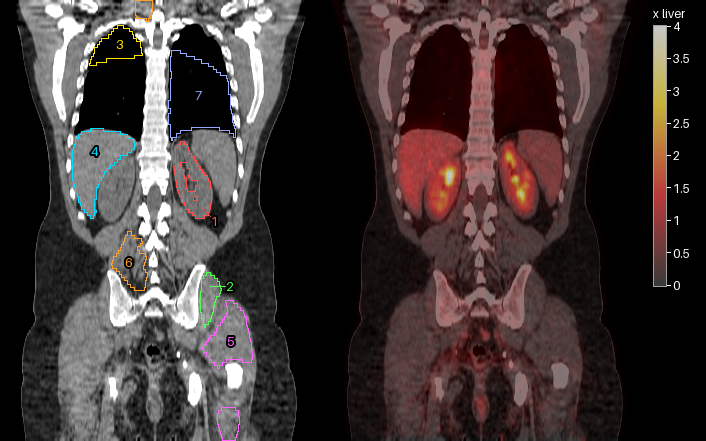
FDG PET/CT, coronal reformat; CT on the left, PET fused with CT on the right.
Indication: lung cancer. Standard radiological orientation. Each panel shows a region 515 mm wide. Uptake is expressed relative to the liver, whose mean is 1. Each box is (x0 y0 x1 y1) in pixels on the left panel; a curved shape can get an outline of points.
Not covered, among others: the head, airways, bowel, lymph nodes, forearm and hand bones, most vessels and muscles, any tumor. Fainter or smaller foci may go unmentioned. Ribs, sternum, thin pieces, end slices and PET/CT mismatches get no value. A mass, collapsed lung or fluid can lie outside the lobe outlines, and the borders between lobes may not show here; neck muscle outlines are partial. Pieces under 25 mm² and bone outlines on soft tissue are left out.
The plane lies in the back part of the trunk.
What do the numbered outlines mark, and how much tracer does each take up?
1: left kidney, mean uptake 1.2 times the liver's
2: left gluteus medius, mean uptake 0.2 times the liver's
3: right upper lobe, mean uptake 0.3 times the liver's
4: liver, mean uptake on this slice 1.1 times the whole liver's mean
5: left gluteus maximus, mean uptake 0.2 times the liver's
6: right deep back muscles, mean uptake 0.3 times the liver's
7: left lower lobe, mean uptake 0.4 times the liver's
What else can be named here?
Right kidney: (98 156 134 218); mean uptake 1.7 times the liver's
Right lower lobe: (75 56 144 140); mean uptake 0.3 times the liver's
Left upper lobe: (172 25 224 74); mean uptake 0.4 times the liver's
Spleen: (191 131 236 205); mean uptake 0.7 times the liver's
Left deep back muscles: (160 235 197 280) and (164 0 180 18); mean uptake 0.2 times the liver's
Right gluteus maximus: (61 294 110 440); mean uptake 0.2 times the liver's
Right gluteus medius: (97 278 109 318)
Right psoas: (132 185 139 205)
Left ilium: (177 263 205 327); mean uptake 0.5 times the liver's
Left ischium: (188 372 201 406); mean uptake 0.3 times the liver's
Left hip bone: (183 360 186 368)
Right ilium: (108 269 131 324); mean uptake 0.6 times the liver's
Right ischium: (109 378 116 399)
Sacrum: outline 150,288 159,288 163,294 167,294 169,300 175,300 175,312 180,313 181,321 175,321 172,318 168,310 163,306 159,296 150,296 149,299 146,299 145,306 139,315 136,315 131,321 126,321 125,313 130,313 134,309 132,300 138,300 and (144 307 161 315); mean uptake 0.5 times the liver's
Left clavicle: (221 0 247 15); mean uptake 0.3 times the liver's
Right clavicle: (72 0 96 12); mean uptake 0.3 times the liver's
Left femur: (226 363 242 390)
Left humerus: (255 6 271 24)
Right humerus: (46 3 62 18)
Left scapula: outline 247,19 254,19 260,25 260,33 254,34 254,46 260,50 262,66 262,96 256,115 250,124 247,121 247,116 255,96 250,50 246,41 235,33 236,28 240,28 and (249 0 263 8); mean uptake 0.3 times the liver's
Right scapula: outline 62,16 71,16 78,25 83,25 82,30 79,33 74,33 69,43 66,44 63,74 60,81 60,93 63,100 65,118 60,118 53,96 53,63 57,50 61,49 64,40 62,28 58,27 59,19 and (56 0 70 5); mean uptake 0.4 times the liver's
Vertebrae (parts of 17 levels): (156 0 161 5) and (151 9 164 21) and (135 19 154 33) and (160 19 179 33) and (147 31 152 49) and (162 31 169 49) and (147 50 164 68) and (146 66 164 80) and (146 81 164 93) and (144 97 165 108) and (143 109 166 124) and (142 122 167 140) and (140 141 168 155) and (140 160 167 177) and (142 178 167 193) and (138 203 148 218) and (158 203 170 218) and (146 222 149 234) and (157 222 161 230) and (139 222 144 234) and (162 222 168 234) and (146 231 162 249) and (149 253 156 265) and (151 272 159 280); mean uptake 0.7 times the liver's
Right ribs: outline 119,19 132,19 134,24 113,24 112,27 108,27 107,30 102,30 101,33 97,33 96,37 96,31 100,25 107,25 108,22 118,22 and (136 34 144 40) and (84 44 93 55) and (145 47 148 55) and (80 59 87 71) and (77 78 82 87) and (76 94 82 105) and (72 113 77 124) and (68 134 71 146) and (67 160 69 171) and (70 188 74 199) and (78 213 82 218)
Left ribs: (179 19 191 27) and (208 25 221 40) and (171 34 178 40) and (222 47 230 58) and (165 47 169 58) and (226 63 232 74) and (231 81 236 90) and (231 97 237 108) and (233 116 239 127) and (237 138 241 152) and (239 166 242 177) and (233 191 237 202)
On PET there is increased uptake at (179 150 188 165) and (185 175 200 202), in or next to the left kidney (brightest of these: peak uptake 3.7 times the liver's mean). Increased uptake in or close to the right kidney lies at (112 203 115 209), (113 191 119 196) and (115 166 129 187); brightest of these: peak above 4 times the liver's mean, the top of the scale.